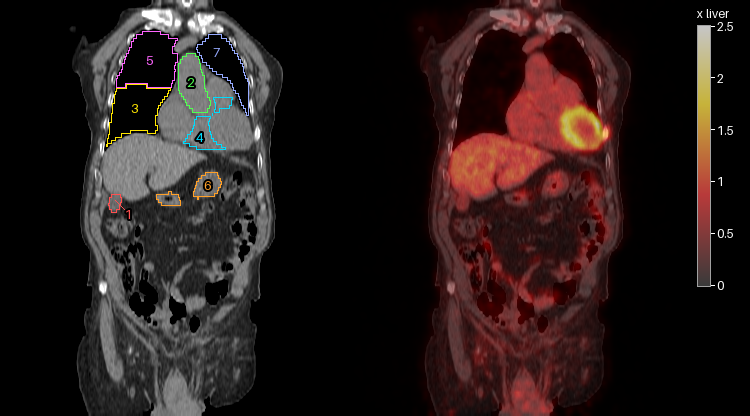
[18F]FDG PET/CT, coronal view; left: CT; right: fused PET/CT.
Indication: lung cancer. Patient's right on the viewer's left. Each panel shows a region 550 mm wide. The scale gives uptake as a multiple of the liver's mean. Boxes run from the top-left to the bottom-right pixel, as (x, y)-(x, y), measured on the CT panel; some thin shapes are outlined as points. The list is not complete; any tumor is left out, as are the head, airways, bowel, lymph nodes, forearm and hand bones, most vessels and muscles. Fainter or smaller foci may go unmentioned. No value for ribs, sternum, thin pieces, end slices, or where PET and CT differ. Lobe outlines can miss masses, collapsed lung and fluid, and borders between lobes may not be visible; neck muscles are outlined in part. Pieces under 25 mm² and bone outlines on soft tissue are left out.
The plane lies in the front part of the trunk.
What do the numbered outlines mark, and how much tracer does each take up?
1: gallbladder, mean uptake 0.6 times the liver's
2: aorta, mean uptake 0.7 times the liver's
3: right middle lobe, mean uptake 0.2 times the liver's
4: right ventricle, mean uptake 0.7 times the liver's
5: right upper lobe, mean uptake 0.1 times the liver's
6: stomach, mean uptake 0.6 times the liver's
7: left upper lobe, mean uptake 0.2 times the liver's
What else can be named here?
Liver: (103, 134)-(205, 199); mean uptake on this slice 1.0 times the whole liver's mean
Myocardium: (209, 106)-(251, 149); mean uptake 1.8 times the liver's
Right atrium: (158, 91)-(193, 140); mean uptake 0.8 times the liver's
Left ventricle: (223, 116)-(247, 143); mean uptake 1.0 times the liver's
Pulmonary artery: (207, 78)-(231, 96); mean uptake 0.7 times the liver's
Right ilium: (100, 282)-(105, 293)
Left clavicle: (197, 16)-(212, 27)
Right clavicle: (143, 9)-(172, 27); mean uptake 0.4 times the liver's
Sternum: (189, 22)-(200, 30) and (173, 19)-(180, 27)
Right ribs: (145, 25)-(157, 30) and (128, 34)-(132, 43) and (119, 56)-(124, 65) and (111, 75)-(116, 83) and (109, 94)-(113, 105) and (104, 119)-(108, 127) and (100, 144)-(104, 155) and (95, 169)-(99, 177)
Left ribs: (213, 28)-(221, 30) and (230, 38)-(235, 46) and (242, 59)-(246, 68) and (248, 78)-(252, 87) and (249, 100)-(252, 115) and (255, 125)-(259, 140) and (257, 153)-(261, 168)